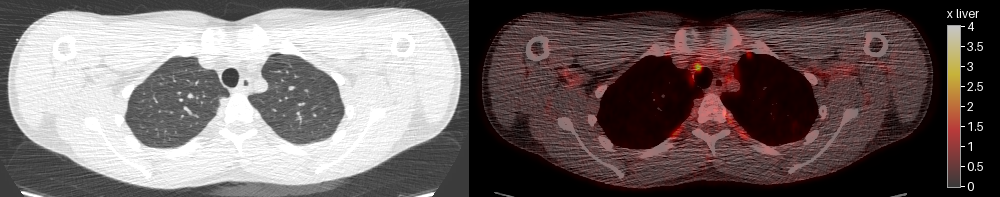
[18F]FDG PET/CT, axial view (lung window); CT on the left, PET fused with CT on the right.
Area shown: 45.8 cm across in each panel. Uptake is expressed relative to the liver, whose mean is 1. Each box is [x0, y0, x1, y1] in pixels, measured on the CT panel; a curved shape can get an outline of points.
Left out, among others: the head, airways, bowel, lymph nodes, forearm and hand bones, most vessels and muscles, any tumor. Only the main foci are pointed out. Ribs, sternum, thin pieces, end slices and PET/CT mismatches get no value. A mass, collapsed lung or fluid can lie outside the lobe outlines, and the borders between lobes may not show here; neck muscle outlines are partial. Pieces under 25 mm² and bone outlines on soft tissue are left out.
Thoracic level.
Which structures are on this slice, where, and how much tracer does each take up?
The left upper lobe is at [247, 54, 342, 144], mean uptake 0.2 times the liver's. The right upper lobe is at [125, 59, 227, 148], mean uptake 0.2 times the liver's. The left deep back muscles are at [244, 137, 274, 165], mean uptake 0.3 times the liver's. Right deep back muscles [201, 138, 234, 163]: mean uptake 0.3 times the liver's. The left clavicle is at [246, 27, 270, 50], mean uptake 0.5 times the liver's. The right clavicle is at [199, 29, 220, 52], mean uptake 0.6 times the liver's. Left humerus, [390, 32, 414, 57], mean uptake 0.3 times the liver's. Right humerus [53, 36, 75, 61]: mean uptake 0.3 times the liver's. Left scapula: outline 376,108 383,109 382,116 370,125 353,149 339,161 316,172 323,164 337,160 354,143 365,128 371,112. The right scapula is at outline 88,117 94,117 97,120 103,134 119,154 128,161 143,167 149,175 146,176 116,155 102,136 86,125 85,118. Sternum: [238, 30, 248, 42] and [217, 30, 225, 42]. The vertebra is at [225, 93, 253, 122] and [221, 130, 255, 151], mean uptake 0.9 times the liver's. Right ribs at [169, 44, 190, 55] and [123, 86, 131, 96] and [115, 115, 122, 124] and [126, 137, 139, 149] and [172, 141, 199, 156]. Left ribs at [280, 41, 302, 55] and [333, 73, 343, 83] and [347, 106, 353, 116] and [334, 131, 344, 141] and [279, 144, 307, 155].
There is a focus of increased uptake in the chest, near the midline (peak uptake 3.3 times the liver's mean), at [220, 61, 228, 71]. Focal uptake in the chest, left of the midline, next to the left upper lobe, at [253, 76, 258, 81]: peak uptake 1.6 times the liver's mean. A focus of increased uptake lies in the chest, left of the midline, next to the left upper lobe, at [267, 132, 273, 137]; peak uptake 1.6 times the liver's mean.